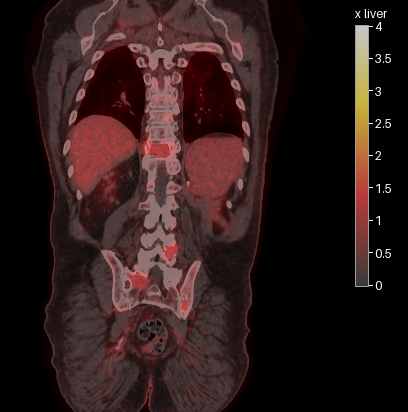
PET/CT with FDG, coronal slice; fused image.
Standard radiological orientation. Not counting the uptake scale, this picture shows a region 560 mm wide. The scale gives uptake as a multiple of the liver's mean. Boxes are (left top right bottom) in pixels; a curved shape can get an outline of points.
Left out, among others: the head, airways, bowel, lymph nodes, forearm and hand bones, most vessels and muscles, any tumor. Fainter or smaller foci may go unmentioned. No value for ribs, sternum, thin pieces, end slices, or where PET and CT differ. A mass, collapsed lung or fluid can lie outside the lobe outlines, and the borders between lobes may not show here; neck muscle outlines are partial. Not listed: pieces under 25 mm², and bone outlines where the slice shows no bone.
The plane lies in the back part of the trunk.
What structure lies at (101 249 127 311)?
Right iliac bone, about 0.4 x liver.
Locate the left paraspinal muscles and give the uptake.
At (169 208 205 263) and (163 23 184 49); about 0.3 x liver.
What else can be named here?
Right kidney: (104 183 115 194)
Upper lobe of the right lung: (112 47 120 50)
Vertebrae (parts of 15 levels): (158 23 160 30) and (158 37 163 44) and (140 44 182 59) and (149 60 157 69) and (164 60 174 68) and (150 76 172 93) and (149 94 173 107) and (149 110 172 124) and (149 125 174 140) and (149 141 175 159) and (146 158 160 176) and (165 158 174 173) and (147 177 154 191) and (167 180 180 193) and (138 195 178 228) and (143 216 148 228) and (171 217 176 228) and (147 226 171 245) and (141 235 146 247) and (171 235 175 244) and (140 245 169 263) and (137 252 154 270) and (170 258 175 266) and (158 262 178 276); about 0.6 x liver
Left ribs: (183 43 223 53) and (178 59 186 66) and (222 63 232 72) and (172 72 180 84) and (232 81 240 90) and (172 88 177 102) and (236 98 244 110) and (173 106 178 113) and (242 122 248 135) and (174 122 177 129) and (176 142 180 150) and (243 148 247 160) and (176 163 180 172) and (238 179 242 190) and (227 201 231 207)
Liver: (70 116 136 195); here 0.9 times the whole liver's mean
Spleen: (185 139 242 198); about 0.8 x liver
Right gluteus medius: (90 255 111 304); about 0.2 x liver
Left iliac bone: (179 261 200 319); about 0.8 x liver
Right gluteus maximus: (62 283 134 411); about 0.2 x liver
Lower lobe of the right lung: (77 48 143 138); about 0.4 x liver
Left scapula: outline 196,0 206,0 205,8 215,18 219,18 224,22 229,39 234,43 238,43 241,47 241,59 236,58 232,52 223,23 213,20; about 0.5 x liver
Right ribs: (107 34 124 40) and (129 44 139 52) and (91 51 101 62) and (137 57 146 66) and (84 70 93 80) and (144 73 150 86) and (76 88 84 100) and (146 88 149 99) and (69 110 76 124) and (146 126 148 131) and (63 141 69 154) and (68 166 72 176) and (77 191 80 198)
Sacrum: (142 271 182 317) and (125 267 151 308); about 0.6 x liver
Left gluteus maximus: (166 289 227 411); about 0.2 x liver
Right scapula: outline 112,0 117,0 113,8 107,14 102,15 96,23 89,49 83,53 81,47 82,38 88,37 92,33 93,23 100,13 110,8 113,3; about 0.5 x liver
Left gluteus medius: (195 267 211 294); about 0.2 x liver
Right paraspinal muscles: (137 21 157 49) and (126 224 140 256); about 0.4 x liver
Lower lobe of the left lung: (184 53 242 143); about 0.4 x liver